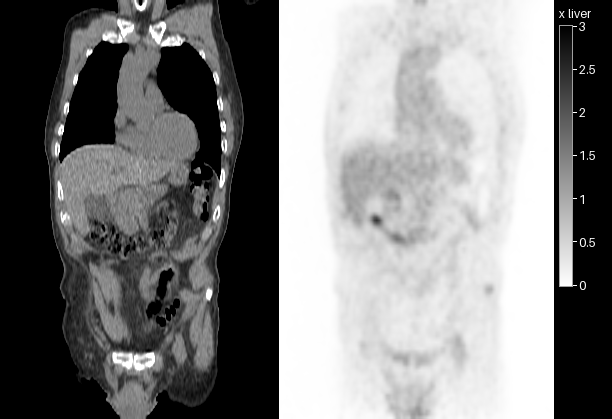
[18F]FDG PET/CT, coronal reformat; left: CT; right: PET, darker meaning more uptake.
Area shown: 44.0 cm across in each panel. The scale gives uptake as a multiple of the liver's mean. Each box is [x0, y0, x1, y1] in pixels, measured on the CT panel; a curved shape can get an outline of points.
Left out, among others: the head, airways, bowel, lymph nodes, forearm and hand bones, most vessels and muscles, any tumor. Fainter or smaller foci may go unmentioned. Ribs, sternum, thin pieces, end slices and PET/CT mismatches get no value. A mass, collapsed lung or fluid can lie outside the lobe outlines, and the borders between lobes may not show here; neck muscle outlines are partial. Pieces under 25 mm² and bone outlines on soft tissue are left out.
The plane lies in the front part of the trunk.
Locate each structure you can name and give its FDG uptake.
| Structure | Location | Uptake |
|---|---|---|
| gallbladder | [85, 194, 105, 221] | mean uptake 0.6 times the liver's |
| liver | [61, 144, 175, 237] | mean uptake on this slice 0.9 times the whole liver's mean |
| right lower lobe | [59, 131, 112, 158] | mean uptake 0.4 times the liver's |
| right middle lobe | [63, 91, 117, 140] | mean uptake 0.2 times the liver's |
| left upper lobe | [158, 44, 221, 165] | mean uptake 0.2 times the liver's |
| right upper lobe | [75, 41, 127, 93] | mean uptake 0.2 times the liver's |
| pancreas | [110, 184, 167, 224] | mean uptake 0.7 times the liver's |
| stomach | [169, 163, 188, 187] | mean uptake 0.7 times the liver's |
| myocardium | [151, 113, 197, 158] | mean uptake 0.6 times the liver's |
| right atrium | [113, 106, 133, 146] | mean uptake 0.7 times the liver's |
| left ventricle | [161, 119, 192, 152] | mean uptake 0.7 times the liver's |
| right ventricle | [129, 125, 161, 155] | mean uptake 0.7 times the liver's |
| aorta | [118, 50, 159, 121] | mean uptake 0.8 times the liver's |
| left external iliac or femoral artery | [176, 335, 186, 362] | - |
| left femoral vein | [172, 344, 179, 359] | - |
| pulmonary artery | [145, 81, 162, 108] | mean uptake 0.7 times the liver's |
| left iliopsoas | [192, 310, 202, 343] | - |
| left pubic bone | [134, 353, 154, 371] | mean uptake 0.8 times the liver's |
| left ilium | [207, 291, 211, 299] | - |
| right pubic bone | [113, 353, 131, 368] | mean uptake 0.9 times the liver's |
| left clavicle | [150, 22, 165, 43] | mean uptake 0.5 times the liver's |
| right clavicle | [118, 19, 132, 37] | mean uptake 0.4 times the liver's |
| right ribs | [86, 50, 91, 55] and [73, 75, 77, 83] and [64, 103, 68, 115] and [59, 125, 63, 133] and [55, 144, 59, 155] and [58, 181, 62, 199] and [61, 213, 68, 221] | - |
| left ribs | [177, 38, 183, 46] and [199, 50, 204, 58] and [213, 72, 218, 83] and [217, 97, 222, 108] and [221, 122, 225, 130] and [222, 141, 226, 152] and [220, 169, 224, 187] and [214, 206, 219, 221] | - |
Further areas of uptake in the abdomen or pelvis: [94, 219, 100, 221]; peak uptake 2.4 times the liver's mean.